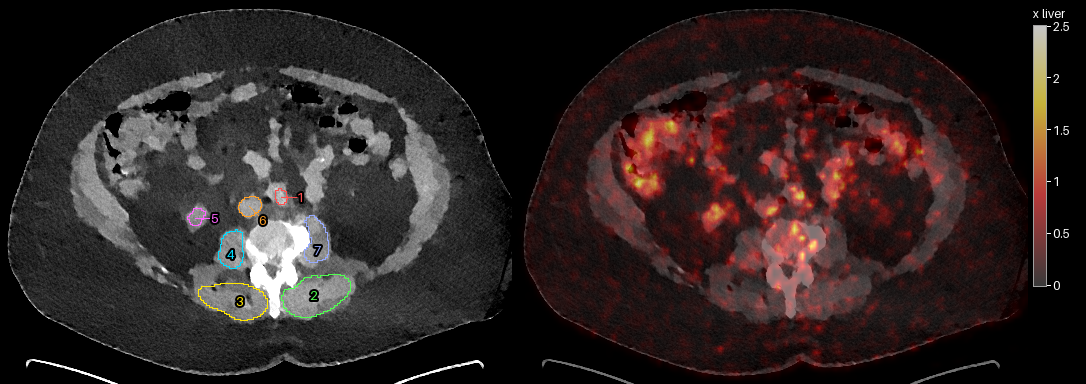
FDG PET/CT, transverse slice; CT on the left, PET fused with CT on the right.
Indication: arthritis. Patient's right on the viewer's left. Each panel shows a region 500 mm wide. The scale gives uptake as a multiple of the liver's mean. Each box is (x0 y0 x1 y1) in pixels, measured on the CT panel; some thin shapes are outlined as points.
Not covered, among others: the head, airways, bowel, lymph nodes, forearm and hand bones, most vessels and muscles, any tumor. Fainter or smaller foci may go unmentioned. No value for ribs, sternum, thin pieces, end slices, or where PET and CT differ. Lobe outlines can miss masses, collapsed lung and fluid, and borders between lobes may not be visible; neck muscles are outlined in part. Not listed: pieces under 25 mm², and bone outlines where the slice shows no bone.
Abdominal level.
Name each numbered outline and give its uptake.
1: aorta
2: left deep back muscles, mean uptake 0.2 times the liver's
3: right deep back muscles, mean uptake 0.2 times the liver's
4: right psoas, mean uptake 0.3 times the liver's
5: right kidney
6: inferior vena cava, mean uptake 0.7 times the liver's
7: left psoas, mean uptake 0.1 times the liver's
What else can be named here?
Vertebrae (parts of two levels): (245 220 300 285) and (256 269 292 295) and (270 299 278 316); mean uptake 0.7 times the liver's